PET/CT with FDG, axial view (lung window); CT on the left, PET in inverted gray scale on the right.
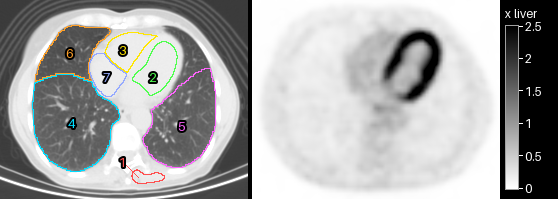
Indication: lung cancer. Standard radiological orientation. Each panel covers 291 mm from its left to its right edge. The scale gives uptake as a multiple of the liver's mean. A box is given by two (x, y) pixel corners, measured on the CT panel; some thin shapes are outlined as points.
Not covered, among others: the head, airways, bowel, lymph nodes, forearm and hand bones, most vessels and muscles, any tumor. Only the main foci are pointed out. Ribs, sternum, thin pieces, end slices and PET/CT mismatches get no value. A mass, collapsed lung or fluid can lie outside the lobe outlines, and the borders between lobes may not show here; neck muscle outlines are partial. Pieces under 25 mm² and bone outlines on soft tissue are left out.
Chest.
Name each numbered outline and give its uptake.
1: left deep back muscles, mean uptake 0.3 times the liver's
2: left ventricle, mean uptake 0.9 times the liver's
3: right ventricle, mean uptake 0.7 times the liver's
4: right lower lobe, mean uptake 0.2 times the liver's
5: left lower lobe, mean uptake 0.2 times the liver's
6: right middle lobe, mean uptake 0.2 times the liver's
7: right atrium, mean uptake 0.7 times the liver's
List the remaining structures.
Left upper lobe: outline (165, 26) (177, 27) (191, 36) (205, 55) (209, 67) (195, 71) (179, 84) (190, 50) (180, 33) (165, 29)
Myocardium: outline (158, 36) (174, 38) (181, 46) (183, 58) (179, 75) (171, 89) (163, 97) (153, 99) (151, 96) (160, 92) (174, 74) (178, 58) (175, 47) (166, 40) (157, 42) (145, 63) (131, 78) (128, 72) (144, 48); peak above 2.5 times the liver's mean, the top of the scale
Left atrium: (122, 81)-(148, 103); mean uptake 0.8 times the liver's
Aorta: (131, 108)-(151, 130); mean uptake 0.7 times the liver's
Right deep back muscles: (92, 170)-(123, 183)
Sternum: (112, 22)-(127, 27)
Vertebrae (parts of two levels): (113, 123)-(137, 141) and (114, 139)-(138, 150) and (104, 159)-(149, 173)
Right ribs: (36, 42)-(49, 63) and (28, 85)-(32, 103) and (28, 114)-(32, 129) and (36, 147)-(48, 165) and (70, 173)-(85, 177)
Left ribs: (198, 42)-(210, 61) and (215, 81)-(219, 95) and (217, 106)-(220, 121) and (204, 139)-(214, 156) and (166, 169)-(184, 173)